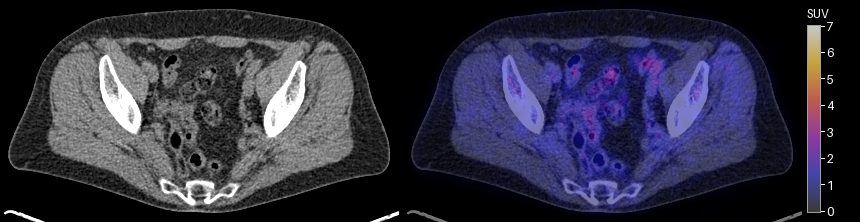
18F-FDG PET/CT, axial view; CT on the left, PET fused with CT on the right.
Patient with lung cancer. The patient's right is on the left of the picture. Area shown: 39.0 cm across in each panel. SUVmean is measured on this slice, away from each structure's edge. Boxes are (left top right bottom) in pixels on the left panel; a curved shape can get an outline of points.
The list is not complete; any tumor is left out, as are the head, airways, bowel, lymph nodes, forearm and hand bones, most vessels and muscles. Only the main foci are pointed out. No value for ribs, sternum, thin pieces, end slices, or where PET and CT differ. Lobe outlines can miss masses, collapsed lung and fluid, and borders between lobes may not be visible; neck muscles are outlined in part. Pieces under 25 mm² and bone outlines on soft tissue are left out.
Pelvis.
Left external iliac artery at (247 59 261 75). Right external iliac artery at (142 60 150 68). Left external iliac vein: (242 74 253 96). Right external iliac vein: (148 66 158 82). Left gluteus maximus outline 342,125 346,126 350,137 346,153 332,161 296,170 255,192 242,192 244,183 276,157 320,142: SUVmean 0.7. The right gluteus maximus is at outline 56,122 78,129 140,160 155,177 160,195 145,192 112,170 57,150 51,142 51,128, SUVmean 0.7. Left gluteus medius (282 54 349 145): SUVmean 1.1. Right gluteus medius (53 56 99 130) and (113 136 119 141): SUVmean 0.9. Left gluteus minimus, outline 313,59 321,60 317,93 303,118 296,121 294,119 307,93 308,66, SUVmean 1.1. Right gluteus minimus outline 85,54 90,54 95,60 99,98 115,124 97,115 85,95 80,81 80,65: SUVmean 0.9. The left iliopsoas is at (254 43 303 98), SUVmean 0.9. Right iliopsoas, (104 42 147 98), SUVmean 0.9. The left ilium is at (265 60 304 136), SUVmean 1.2. Right ilium, (99 56 140 133), SUVmean 1.3. The sacrum is at (161 179 238 204), SUVmean 1.1.